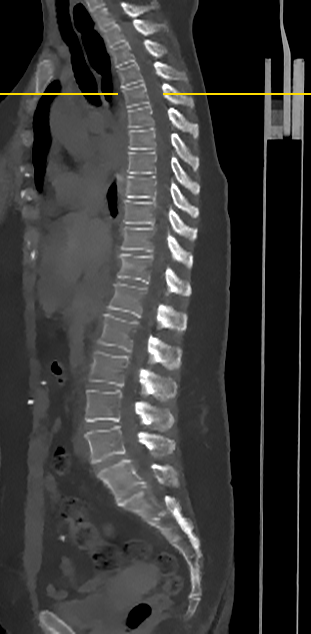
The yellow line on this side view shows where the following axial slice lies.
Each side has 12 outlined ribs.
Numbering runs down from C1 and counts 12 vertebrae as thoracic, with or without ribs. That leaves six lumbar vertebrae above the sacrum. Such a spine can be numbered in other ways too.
The line crosses the T5 vertebral body.
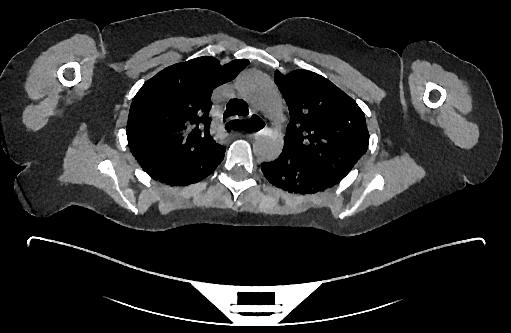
Axial CT, soft-tissue window.
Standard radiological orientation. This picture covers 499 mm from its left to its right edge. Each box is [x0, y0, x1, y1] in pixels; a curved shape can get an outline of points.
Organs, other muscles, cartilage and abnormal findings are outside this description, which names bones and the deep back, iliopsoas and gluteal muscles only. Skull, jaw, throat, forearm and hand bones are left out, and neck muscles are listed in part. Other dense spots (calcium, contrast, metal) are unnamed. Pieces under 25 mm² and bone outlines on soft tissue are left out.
[{"structure": "T5 vertebra", "location": "[224, 141, 252, 170] and outline 221,176 238,184 249,179 254,181 254,184 242,190 233,201 233,194 229,188 218,181"}, {"structure": "left 2nd rib", "location": "[294, 59, 325, 76]"}, {"structure": "left 3rd rib", "location": "[355, 97, 370, 115]"}, {"structure": "left 4th rib", "location": "[369, 133, 377, 152]"}, {"structure": "left 5th rib", "location": "[338, 170, 357, 192]"}, {"structure": "right 2nd rib", "location": "[188, 49, 206, 59]"}, {"structure": "right 3rd rib", "location": "[129, 77, 143, 98]"}, {"structure": "right 4th rib", "location": "[118, 128, 126, 150]"}, {"structure": "right 5th rib", "location": "[134, 169, 151, 185]"}, {"structure": "sternum", "location": "[235, 47, 278, 66]"}, {"structure": "left humerus", "location": "[424, 82, 447, 107]"}, {"structure": "right humerus", "location": "[57, 61, 80, 86]"}, {"structure": "left scapula", "location": "[341, 176, 383, 216]"}, {"structure": "right scapula", "location": "outline 104,161 111,164 117,186 126,200 134,207 135,212 132,212 127,206 112,179 100,172 100,165"}, {"structure": "left deep back muscles", "location": "[241, 188, 274, 210]"}, {"structure": "right deep back muscles", "location": "[200, 186, 231, 207]"}]